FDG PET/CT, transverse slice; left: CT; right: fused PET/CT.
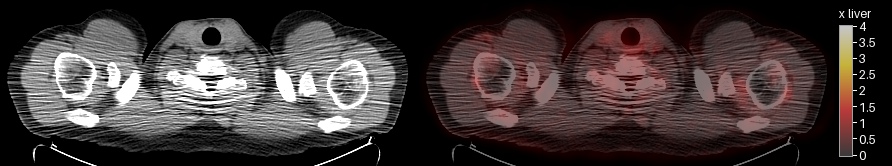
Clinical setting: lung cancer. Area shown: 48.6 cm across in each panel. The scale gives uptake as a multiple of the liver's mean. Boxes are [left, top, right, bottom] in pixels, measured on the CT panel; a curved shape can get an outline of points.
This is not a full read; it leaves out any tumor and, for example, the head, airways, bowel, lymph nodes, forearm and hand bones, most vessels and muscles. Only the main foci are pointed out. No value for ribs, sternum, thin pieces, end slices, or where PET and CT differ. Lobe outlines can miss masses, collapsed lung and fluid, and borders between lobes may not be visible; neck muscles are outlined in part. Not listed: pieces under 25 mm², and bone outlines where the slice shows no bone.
The slice passes through the thoracic inlet.
Outlined structures:
Left thyroid lobe: [224, 35, 231, 49]
Right thyroid lobe: [189, 31, 199, 49]
Left deep back muscles: [216, 93, 237, 118]
Right deep back muscles: [175, 89, 199, 114]
Left clavicle: [275, 69, 296, 100]
Right clavicle: [115, 72, 139, 102]
Left humerus: [326, 60, 368, 108]
Right humerus: [54, 52, 96, 99]
Left scapula: [297, 73, 325, 99] and [319, 115, 349, 131]
Right scapula: [68, 109, 98, 126] and [107, 64, 120, 92]
Vertebrae (parts of two levels): [196, 56, 234, 75] and [173, 75, 205, 88] and [216, 78, 245, 88] and [202, 88, 207, 94]
Right rib: [167, 72, 177, 79]